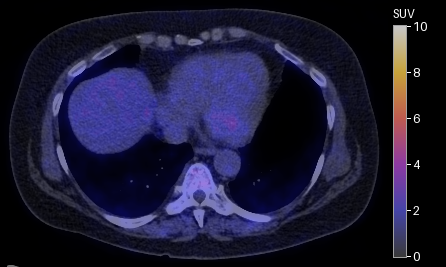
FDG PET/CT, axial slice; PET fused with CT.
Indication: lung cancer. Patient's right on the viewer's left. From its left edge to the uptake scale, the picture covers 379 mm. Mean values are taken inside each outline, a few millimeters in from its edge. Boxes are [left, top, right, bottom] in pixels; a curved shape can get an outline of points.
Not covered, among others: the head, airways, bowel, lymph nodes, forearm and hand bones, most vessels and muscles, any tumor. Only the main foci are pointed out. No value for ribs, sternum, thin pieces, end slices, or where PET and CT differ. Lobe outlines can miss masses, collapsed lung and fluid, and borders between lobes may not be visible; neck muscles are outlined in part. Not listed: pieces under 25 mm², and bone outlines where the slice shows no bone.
Lower chest and upper abdomen.
Anatomy and uptake:
- Liver: [68, 68, 153, 153]; SUVmean 1.9
- Left lower lobe: [230, 91, 326, 211]; SUVmean 0.3
- Right lower lobe: outline 71,83 75,84 67,94 67,122 76,141 87,151 99,155 119,154 132,148 145,135 164,145 184,143 189,146 192,156 153,210 136,216 111,213 96,204 80,187 68,165 60,137 60,106; SUVmean 0.5
- Right middle lobe: outline 125,46 138,46 132,65 114,65 74,82 82,72
- Left upper lobe: [274, 62, 320, 97]
- Myocardium: outline 244,52 258,55 266,63 269,93 256,130 243,141 231,142 221,134 240,131 250,121 264,79 261,65 253,59 245,59 233,69 223,96 210,112 209,124 202,116 202,106 225,66; SUVmean 1.2
- Left atrium: [208, 126, 220, 134]
- Right atrium: [154, 92, 196, 134]; SUVmean 1.4
- Left ventricle: [210, 60, 263, 134]; SUVmean 1.8
- Right ventricle: [168, 51, 240, 110]; SUVmean 1.5
- Aorta: [214, 149, 240, 176]; SUVmean 1.5
- Inferior vena cava: [164, 129, 187, 144]
- Left deep back muscles: [205, 212, 249, 234]; SUVmean 1.2
- Right deep back muscles: [150, 212, 195, 236]; SUVmean 1.3
- Vertebrae (parts of two levels): [168, 163, 229, 214] and [193, 209, 204, 225]; SUVmean 2.2
- Right ribs: [93, 46, 115, 59] and [68, 62, 84, 76] and [53, 94, 61, 116] and [57, 146, 67, 174] and [107, 214, 155, 227]
- Left ribs: [276, 45, 303, 64] and [311, 69, 326, 87] and [327, 106, 333, 130] and [304, 155, 323, 194] and outline 220,186 225,197 231,203 245,211 264,215 269,219 256,221 234,211 231,212 227,203 217,193